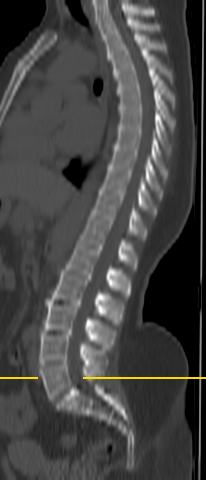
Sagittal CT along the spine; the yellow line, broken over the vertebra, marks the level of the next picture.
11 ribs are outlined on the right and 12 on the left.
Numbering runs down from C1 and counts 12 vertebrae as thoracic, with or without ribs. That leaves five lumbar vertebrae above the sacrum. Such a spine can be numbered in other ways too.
The line crosses the L5 vertebral body.
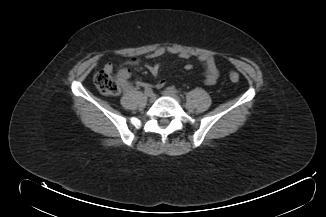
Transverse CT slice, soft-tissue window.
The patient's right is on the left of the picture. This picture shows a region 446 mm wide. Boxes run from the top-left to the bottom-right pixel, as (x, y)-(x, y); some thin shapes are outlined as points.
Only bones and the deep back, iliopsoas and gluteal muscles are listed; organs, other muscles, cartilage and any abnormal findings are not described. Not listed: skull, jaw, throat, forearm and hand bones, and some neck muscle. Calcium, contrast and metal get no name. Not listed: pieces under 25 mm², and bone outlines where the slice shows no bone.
L5 vertebra: outline (163, 97) (175, 101) (193, 120) (179, 119) (176, 122) (177, 128) (170, 132) (164, 141) (160, 133) (147, 130) (153, 124) (164, 130) (176, 119) (175, 115) (159, 116) (148, 113) (154, 103). Left ilium: outline (251, 88) (254, 90) (253, 96) (217, 119) (206, 131) (200, 143) (195, 145) (194, 134) (200, 128) (202, 120) (227, 110). The right ilium is at outline (74, 81) (79, 82) (87, 94) (99, 105) (124, 119) (127, 129) (133, 136) (129, 145) (124, 142) (115, 124) (95, 104) (73, 92) (71, 86). Sacrum at (131, 118)-(140, 127). The left deep back muscles are at (167, 134)-(190, 154). Right deep back muscles at (135, 134)-(161, 154). Right gluteus maximus: (102, 140)-(119, 146). Left gluteus medius: (207, 101)-(252, 139). The right gluteus medius is at (72, 97)-(118, 136). Left psoas: (185, 89)-(209, 111). The left iliacus is at (206, 105)-(225, 115). The right psoas is at (121, 90)-(146, 110). The right iliacus is at (92, 96)-(118, 113).